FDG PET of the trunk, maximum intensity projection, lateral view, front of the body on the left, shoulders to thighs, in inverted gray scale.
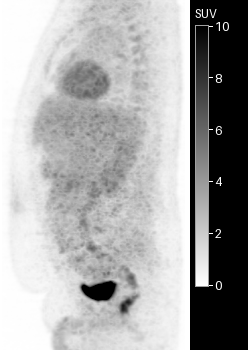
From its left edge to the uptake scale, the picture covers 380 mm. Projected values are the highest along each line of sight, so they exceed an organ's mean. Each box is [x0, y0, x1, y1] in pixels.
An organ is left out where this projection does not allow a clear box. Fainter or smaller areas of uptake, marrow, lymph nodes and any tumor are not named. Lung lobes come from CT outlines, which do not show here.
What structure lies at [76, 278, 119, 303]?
Urinary bladder, peak over SUV 10, where the scale ends.
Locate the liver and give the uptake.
At [30, 94, 142, 201]; projected value about SUV 3.4.
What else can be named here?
Heart: [52, 49, 114, 107]; peak SUV 6.4 in this picture
Kidney region: [82, 130, 144, 209]; peak SUV 5.9 in this picture
There is a focus of increased uptake at the level of the abdomen (peak SUV 5.3 in this picture), at [63, 179, 80, 192].
Further areas of uptake project over the abdomen or pelvis at [117, 293, 138, 317], [119, 265, 137, 288], [85, 241, 97, 252], [78, 217, 87, 231], [95, 251, 108, 259] and [103, 265, 111, 271]; brightest of these: peak SUV 9.0 in this picture.